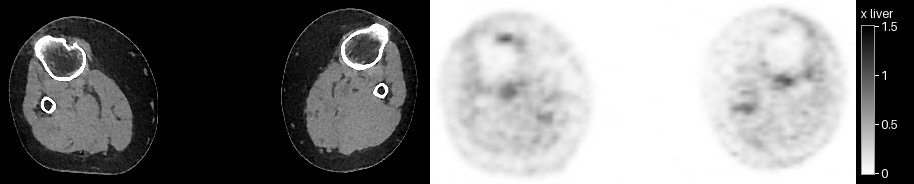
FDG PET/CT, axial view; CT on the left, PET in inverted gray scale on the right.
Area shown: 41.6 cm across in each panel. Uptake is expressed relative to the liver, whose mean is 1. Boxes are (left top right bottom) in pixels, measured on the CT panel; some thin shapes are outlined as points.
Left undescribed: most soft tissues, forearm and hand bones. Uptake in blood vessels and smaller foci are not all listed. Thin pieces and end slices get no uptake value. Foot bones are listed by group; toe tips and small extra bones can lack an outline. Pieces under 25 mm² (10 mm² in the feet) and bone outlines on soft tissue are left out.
The slice passes through the lower legs.
The left fibula is at (374 83 388 97). Right fibula at (40 97 55 113). Left tibia (341 23 388 70): mean uptake 0.1 times the liver's. The right tibia is at (34 35 85 81), mean uptake 0.1 times the liver's.